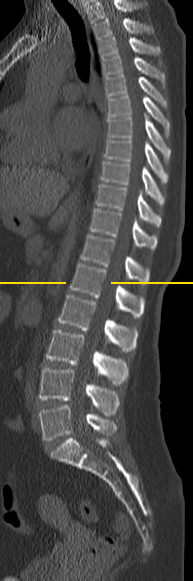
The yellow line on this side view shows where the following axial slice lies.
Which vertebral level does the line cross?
The line crosses the L1 vertebral body.
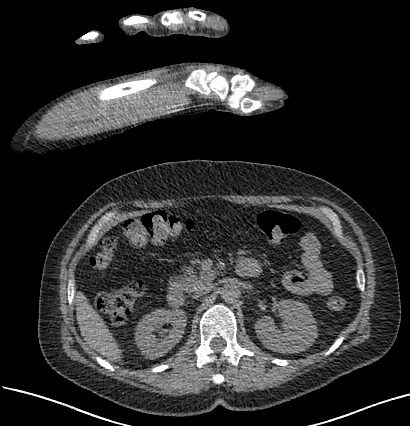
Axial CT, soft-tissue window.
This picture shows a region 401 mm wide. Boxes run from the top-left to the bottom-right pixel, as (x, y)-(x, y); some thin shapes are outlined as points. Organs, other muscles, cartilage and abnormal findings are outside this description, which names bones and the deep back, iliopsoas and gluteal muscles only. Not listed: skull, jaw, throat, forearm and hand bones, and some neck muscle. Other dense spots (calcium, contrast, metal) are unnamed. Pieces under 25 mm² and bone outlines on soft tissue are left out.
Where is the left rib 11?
At (325, 337)-(343, 353).
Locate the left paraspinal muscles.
At (227, 356)-(284, 389).
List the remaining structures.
Left rib 12: (273, 359)-(286, 364)
Right rib 10: (68, 280)-(72, 303)
Left rib 10: (358, 270)-(364, 289)
L1: (196, 305)-(252, 366)
Right rib 12: (153, 365)-(166, 370)
Right rib 11: (96, 357)-(112, 369)
Right paraspinal muscles: (152, 362)-(211, 392)
Part of T12: (213, 374)-(223, 383)